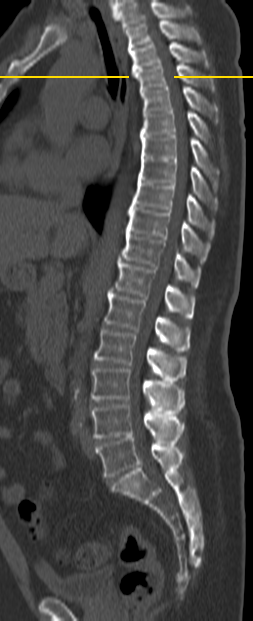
Sagittal CT along the spine; the yellow line, broken over the vertebra, marks the level of the next picture.
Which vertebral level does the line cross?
Level: T4.
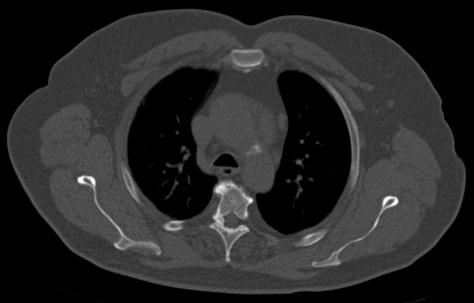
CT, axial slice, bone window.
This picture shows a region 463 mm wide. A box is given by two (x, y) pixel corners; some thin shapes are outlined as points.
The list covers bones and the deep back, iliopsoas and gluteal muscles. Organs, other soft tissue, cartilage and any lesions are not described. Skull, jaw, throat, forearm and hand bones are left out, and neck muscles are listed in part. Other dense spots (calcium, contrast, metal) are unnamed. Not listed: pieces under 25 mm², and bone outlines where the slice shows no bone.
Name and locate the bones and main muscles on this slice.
Labeled structures:
T4 vertebra: (209, 180)-(253, 261)
Left 3rd rib: outline (321, 79) (339, 94) (356, 125) (359, 159) (356, 181) (351, 190) (351, 134) (337, 99)
Left 4th rib: (295, 231)-(325, 246)
Right 3rd rib: (123, 168)-(142, 204)
Right 4th rib: (164, 221)-(183, 230)
Sternum: (229, 48)-(263, 71)
Left scapula: outline (387, 195) (395, 196) (398, 202) (381, 213) (377, 224) (365, 237) (348, 244) (340, 252) (339, 263) (312, 264) (366, 234)
Right scapula: outline (81, 175) (95, 179) (98, 204) (129, 238) (151, 241) (160, 251) (156, 253) (143, 246) (124, 249) (114, 246) (118, 232) (96, 205) (92, 189) (77, 181)
Left deep back muscles: (234, 237)-(267, 263)
Right deep back muscles: (191, 231)-(222, 258)